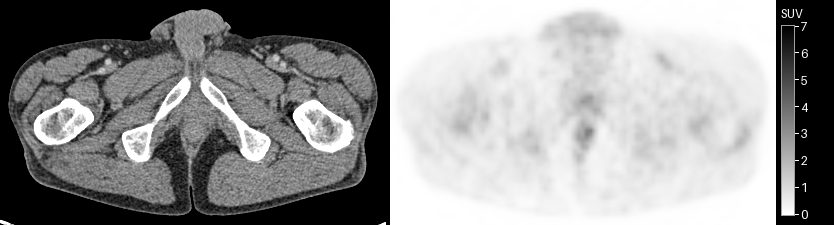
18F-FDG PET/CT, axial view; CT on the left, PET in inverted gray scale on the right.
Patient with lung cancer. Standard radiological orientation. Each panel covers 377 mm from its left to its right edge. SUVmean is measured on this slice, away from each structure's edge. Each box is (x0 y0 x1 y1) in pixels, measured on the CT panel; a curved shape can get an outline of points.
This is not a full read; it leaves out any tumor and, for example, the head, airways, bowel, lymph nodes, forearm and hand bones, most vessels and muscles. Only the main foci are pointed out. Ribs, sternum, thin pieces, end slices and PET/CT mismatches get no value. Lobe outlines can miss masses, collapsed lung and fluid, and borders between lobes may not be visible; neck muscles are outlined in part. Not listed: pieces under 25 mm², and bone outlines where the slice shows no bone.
The slice passes through the pelvis.
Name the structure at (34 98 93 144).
Right femur, SUVmean 1.2.
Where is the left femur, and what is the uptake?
At (293 100 351 152); SUVmean 1.0.
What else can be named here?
Left gluteus maximus: (212 156 348 202); SUVmean 0.6
Right gluteus maximus: (44 154 171 201); SUVmean 0.5
Left iliopsoas: (290 79 309 99); SUVmean 0.8
Right ischium and pubic bone: outline 184,77 189,80 188,92 152,128 149,158 136,161 125,150 122,134 151,123 167,94; SUVmean 1.2
Left ischium and pubic bone: outline 202,74 223,94 229,107 245,125 268,137 268,149 260,159 253,161 242,155 241,140 235,128 202,92; SUVmean 1.2
Right iliopsoas: (70 80 97 99); SUVmean 1.1